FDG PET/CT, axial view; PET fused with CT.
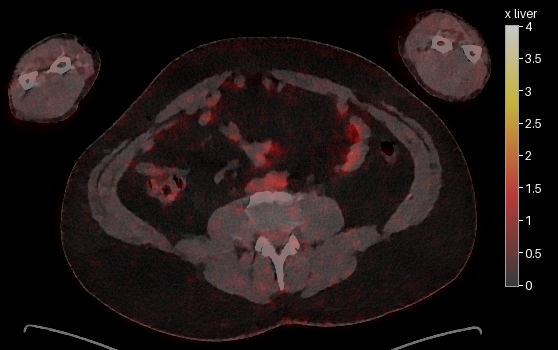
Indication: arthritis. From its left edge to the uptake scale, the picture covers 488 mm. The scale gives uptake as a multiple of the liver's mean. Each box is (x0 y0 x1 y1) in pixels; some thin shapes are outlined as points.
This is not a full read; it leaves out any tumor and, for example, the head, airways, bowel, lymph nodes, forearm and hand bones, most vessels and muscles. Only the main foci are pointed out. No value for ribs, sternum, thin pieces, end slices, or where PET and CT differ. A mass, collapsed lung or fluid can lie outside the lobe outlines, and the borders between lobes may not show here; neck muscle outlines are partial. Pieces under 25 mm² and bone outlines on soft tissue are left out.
Abdomen.
| Structure | Location | Uptake |
|---|---|---|
| left common iliac artery | (278 177 286 185) | - |
| right common iliac artery | (264 171 277 183) | - |
| right common iliac vein | (250 180 261 188) | - |
| left deep back muscles | (287 246 351 293) | mean uptake 0.2 times the liver's |
| right deep back muscles | (207 254 274 299) | mean uptake 0.2 times the liver's |
| left psoas | (302 194 342 234) | mean uptake 0.2 times the liver's |
| right psoas | (210 200 246 242) | mean uptake 0.2 times the liver's |
| vertebrae (parts of two levels) | (247 193 295 218) and (290 236 299 248) and (256 237 266 251) and outline 267,242 279,257 286,243 292,243 295,248 295,253 286,256 282,262 282,288 277,279 273,259 262,253 263,245 | - |